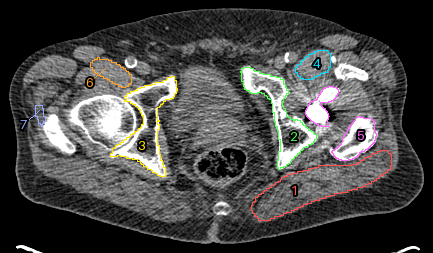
Axial CT, soft-tissue window.
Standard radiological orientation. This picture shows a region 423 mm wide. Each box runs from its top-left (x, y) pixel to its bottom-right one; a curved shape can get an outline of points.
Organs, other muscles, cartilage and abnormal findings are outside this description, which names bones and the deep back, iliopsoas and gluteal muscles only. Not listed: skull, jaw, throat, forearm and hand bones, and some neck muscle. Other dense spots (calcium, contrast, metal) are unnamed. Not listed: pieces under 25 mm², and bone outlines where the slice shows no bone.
The slice passes through the pelvis.
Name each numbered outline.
1: left gluteus maximus
2: left hip bone
3: right acetabulum, superior pubic ramus and ischium
4: left iliopsoas
5: left femur
6: right iliopsoas
7: right gluteus medius
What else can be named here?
Coccyx or lowest sacrum: (215, 201) to (228, 213)
Right femur: (67, 94) to (135, 150) and (43, 114) to (73, 153)
Right gluteus maximus: (38, 153) to (194, 220)